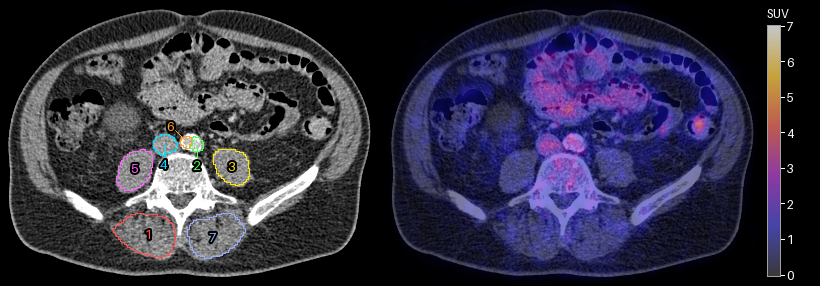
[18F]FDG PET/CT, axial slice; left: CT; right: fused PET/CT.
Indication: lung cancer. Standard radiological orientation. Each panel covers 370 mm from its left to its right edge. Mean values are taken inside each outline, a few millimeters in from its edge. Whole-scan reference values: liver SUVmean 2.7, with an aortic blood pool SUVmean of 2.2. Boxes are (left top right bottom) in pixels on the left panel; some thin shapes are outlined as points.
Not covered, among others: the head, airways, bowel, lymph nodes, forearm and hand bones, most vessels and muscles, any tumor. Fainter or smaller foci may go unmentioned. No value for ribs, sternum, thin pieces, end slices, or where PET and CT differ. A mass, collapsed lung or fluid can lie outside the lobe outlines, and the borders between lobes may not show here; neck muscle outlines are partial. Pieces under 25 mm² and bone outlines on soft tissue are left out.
Lower abdomen, at the iliac crests.
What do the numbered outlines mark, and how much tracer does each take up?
1: right deep back muscles, SUVmean 0.9
2: left common iliac artery
3: left psoas, SUVmean 1.1
4: inferior vena cava, SUVmean 2.7, similar to the liver
5: right psoas, SUVmean 0.9
6: right common iliac artery
7: left deep back muscles, SUVmean 1.0
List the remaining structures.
Left ilium: outline 315,163 319,166 316,176 305,188 281,201 255,224 249,224 250,208 299,179; SUVmean 1.1
Right ilium: outline 64,189 69,189 97,208 102,214 102,219 93,218 78,210 64,195
Vertebra: outline 176,154 200,160 209,184 218,193 235,200 231,204 215,202 206,208 196,207 186,217 180,232 175,217 163,205 149,207 145,201 126,204 132,197 145,193 152,185 158,165; SUVmean 1.9